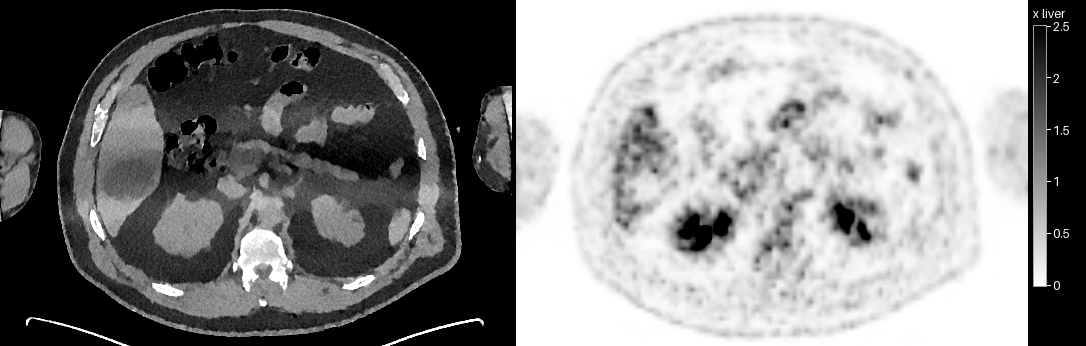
FDG PET/CT, axial slice; left: CT; right: PET, darker meaning more uptake.
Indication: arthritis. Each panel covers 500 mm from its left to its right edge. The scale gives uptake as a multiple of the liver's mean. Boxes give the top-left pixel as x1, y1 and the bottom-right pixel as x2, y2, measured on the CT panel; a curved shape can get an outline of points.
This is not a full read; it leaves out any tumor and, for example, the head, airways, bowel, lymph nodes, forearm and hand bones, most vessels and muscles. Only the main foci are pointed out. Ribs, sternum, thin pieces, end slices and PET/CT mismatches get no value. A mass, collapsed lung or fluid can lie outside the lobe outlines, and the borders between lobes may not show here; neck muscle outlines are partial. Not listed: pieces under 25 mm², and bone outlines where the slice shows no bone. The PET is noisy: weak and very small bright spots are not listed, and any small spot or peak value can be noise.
Abdomen.
Structures:
Left adrenal gland: x1=284 y1=176 x2=303 y2=197
Left kidney: x1=312 y1=195 x2=364 y2=245; mean uptake 2.2 times the liver's
Right kidney: x1=153 y1=195 x2=221 y2=254; above 2.5 times the liver's mean, the top of the scale
Liver: x1=96 y1=84 x2=170 y2=235 and x1=100 y1=153 x2=102 y2=163; mean uptake on this slice 0.9 times the whole liver's mean
Pancreas: outline 249,140 266,141 287,153 307,153 310,158 338,164 354,172 357,180 339,179 332,174 302,168 280,152 276,157 271,151 264,153 249,174 236,175 227,165 227,153 236,144; mean uptake 1.0 times the liver's
Spleen: x1=390 y1=210 x2=410 y2=243
Aorta: x1=258 y1=203 x2=281 y2=228; mean uptake 1.1 times the liver's
Inferior vena cava: x1=216 y1=178 x2=244 y2=197; mean uptake 1.1 times the liver's
Portal and splenic vein: x1=272 y1=163 x2=291 y2=174
Left deep back muscles: x1=271 y1=281 x2=342 y2=310; mean uptake 0.3 times the liver's
Right deep back muscles: x1=188 y1=284 x2=257 y2=313; mean uptake 0.3 times the liver's
Vertebra: x1=238 y1=229 x2=287 y2=289; mean uptake 0.9 times the liver's
Right ribs: x1=91 y1=122 x2=103 y2=146 and x1=91 y1=210 x2=103 y2=238 and x1=233 y1=262 x2=238 y2=270 and x1=152 y1=284 x2=182 y2=295
Left ribs: x1=398 y1=91 x2=407 y2=101 and x1=418 y1=137 x2=425 y2=158 and x1=409 y1=213 x2=424 y2=238 and x1=343 y1=274 x2=374 y2=289
Increased uptake in or close to the left kidney lies at x1=317 y1=203 x2=338 y2=233 and x1=341 y1=220 x2=354 y2=240; brightest of these: peak above 2.5 times the liver's mean, the top of the scale. Increased uptake in or close to the right kidney lies at x1=161 y1=211 x2=215 y2=250; peak above 2.5 times the liver's mean, the top of the scale.